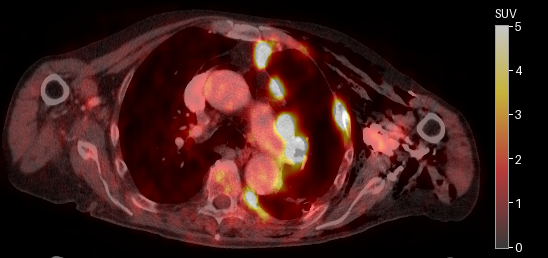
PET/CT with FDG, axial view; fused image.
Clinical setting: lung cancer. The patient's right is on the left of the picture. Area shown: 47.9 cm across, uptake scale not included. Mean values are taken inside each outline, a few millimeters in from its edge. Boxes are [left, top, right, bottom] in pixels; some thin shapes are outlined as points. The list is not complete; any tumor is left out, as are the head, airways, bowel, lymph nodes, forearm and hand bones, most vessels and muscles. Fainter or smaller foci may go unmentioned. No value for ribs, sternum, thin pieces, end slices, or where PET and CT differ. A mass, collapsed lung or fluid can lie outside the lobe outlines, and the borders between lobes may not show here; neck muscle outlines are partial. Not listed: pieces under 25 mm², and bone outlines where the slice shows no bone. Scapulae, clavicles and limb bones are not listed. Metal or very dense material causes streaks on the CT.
The slice passes through the chest.
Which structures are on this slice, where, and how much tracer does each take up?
Outlined structures:
Left lower lobe: [258, 195, 299, 217]
Right lower lobe: outline 214,154 217,157 200,178 199,190 193,196 174,204 164,204 144,196 144,192 161,184 187,177; SUVmean about 0.7
Left upper lobe: [266, 51, 344, 210]; SUVmean about 0.7
Right upper lobe: [120, 29, 233, 193]; SUVmean about 0.5
Aorta: [204, 69, 250, 110] and [244, 154, 278, 193]; SUVmean about 1.7
Pulmonary artery: [252, 104, 282, 156]; SUVmean about 1.6
Left deep back muscles: [223, 220, 257, 236]; SUVmean about 1.0
Right deep back muscles: [181, 215, 214, 233]; SUVmean about 1.0
Sternum: [227, 22, 261, 41]
Vertebra: [198, 161, 253, 224]; SUVmean about 1.9
Right ribs: [118, 72, 133, 100] and [111, 124, 117, 145] and [115, 160, 126, 176] and [132, 195, 156, 211]
Left ribs: [343, 112, 350, 131] and [345, 149, 353, 163] and [334, 174, 345, 188] and [301, 206, 327, 227]
There is a focus of increased uptake in the chest, left of the midline, next to the left upper lobe and the sternum (peak over SUV 5, where the scale ends), at [254, 41, 274, 68]. An area of increased uptake lies in the chest, left of the midline, next to the left upper lobe and the pulmonary artery, covering [275, 112, 308, 189]; peak over SUV 5, where the scale ends. A focus of increased uptake lies in the left lung field, in or next to the left upper lobe, at [332, 99, 348, 141]; peak over SUV 5, where the scale ends. Focal uptake in the left lung field, in or next to the left upper lobe, at [269, 77, 285, 99]: peak over SUV 5, where the scale ends. Focal uptake in the chest, left of the midline, next to the left lower lobe and the aorta, at [244, 188, 267, 218]: peak over SUV 5, where the scale ends.